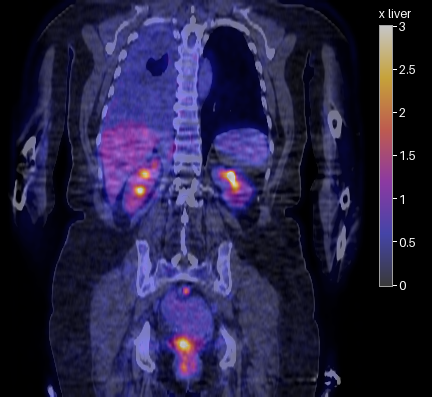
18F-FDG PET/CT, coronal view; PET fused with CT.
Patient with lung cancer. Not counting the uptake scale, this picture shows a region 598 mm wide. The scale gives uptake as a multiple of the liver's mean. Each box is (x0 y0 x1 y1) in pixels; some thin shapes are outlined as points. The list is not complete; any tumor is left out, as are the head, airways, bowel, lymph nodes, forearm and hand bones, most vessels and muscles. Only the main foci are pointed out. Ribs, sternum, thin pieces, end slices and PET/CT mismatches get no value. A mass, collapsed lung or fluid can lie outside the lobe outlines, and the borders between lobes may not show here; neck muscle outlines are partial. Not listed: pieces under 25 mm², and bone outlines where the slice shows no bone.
The plane lies in the back part of the trunk.
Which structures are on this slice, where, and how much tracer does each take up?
| Structure | Location | Uptake |
|---|---|---|
| left kidney | (214 169 251 208) | mean uptake 1.6 times the liver's |
| right kidney | (121 163 160 212) | mean uptake 1.5 times the liver's |
| liver | (101 128 153 202) | here 1.0 times the whole liver's mean |
| left lower lobe | (201 47 267 162) | mean uptake 0.2 times the liver's |
| left upper lobe | (206 28 254 68) | mean uptake 0.2 times the liver's |
| spleen | (214 128 267 174) | mean uptake 0.6 times the liver's |
| aorta | (198 59 213 99) | mean uptake 0.6 times the liver's |
| left deep back muscles | (187 197 225 249) and (196 6 213 24) | mean uptake 0.3 times the liver's |
| right deep back muscles | (140 200 179 252) and (171 6 189 27) | mean uptake 0.3 times the liver's |
| left gluteus maximus | (238 269 278 396) | mean uptake 0.2 times the liver's |
| right gluteus maximus | (91 272 127 396) | mean uptake 0.3 times the liver's |
| left gluteus medius | (231 250 245 283) | mean uptake 0.2 times the liver's |
| right gluteus medius | (121 247 137 299) | mean uptake 0.4 times the liver's |
| left ilium | (215 244 231 296) | mean uptake 0.5 times the liver's |
| left hip bone | (220 328 235 368) | mean uptake 0.3 times the liver's |
| right ilium | (136 241 153 296) | mean uptake 0.6 times the liver's |
| right hip bone | (134 322 154 371) | mean uptake 0.5 times the liver's |
| sacrum | (151 253 216 290) | mean uptake 0.5 times the liver's |
| left humerus | (328 109 341 137) | mean uptake 0.2 times the liver's |
| right humerus | (22 138 34 158) | - |
| left scapula | outline 238,9 247,9 246,15 249,21 252,22 253,25 257,25 258,28 261,28 267,46 270,50 273,50 271,58 268,58 266,55 265,41 261,31 257,30 256,27 252,27 242,13 238,12 | - |
| right scapula | outline 136,6 141,6 142,12 139,13 134,21 130,21 126,27 122,27 121,30 118,31 114,49 111,55 109,55 106,49 107,44 113,43 116,31 123,22 129,22 130,19 134,18 136,15 | - |
| vertebrae (parts of 16 levels) | (191 6 193 12) and (190 16 194 24) and (173 19 176 24) and (182 19 212 33) and (181 34 201 52) and (179 50 197 65) and (178 66 197 80) and (178 78 196 93) and (177 94 196 108) and (178 109 197 121) and (176 122 200 140) and (173 141 200 158) and (173 159 200 174) and (168 178 211 205) and (161 184 164 190) and (199 200 202 205) and (181 209 187 224) and (181 228 184 240) and (181 241 186 252) | mean uptake 0.6 times the liver's |
| right ribs | (143 16 164 24) and (173 31 180 40) and (127 34 136 43) and (119 50 125 62) and (114 69 119 77) and (108 88 112 96) and (102 106 106 118) and (96 134 99 143) and (98 169 101 177) | - |
| left ribs | outline 219,19 230,19 231,22 238,22 239,25 243,25 243,27 246,28 248,33 244,33 243,30 239,30 238,27 232,27 231,24 214,24 214,22 218,22 and (203 34 208 43) and (249 44 255 52) and (256 63 261 74) and (261 81 265 90) and (261 97 266 108) and (267 116 271 127) and (270 141 273 152) and (266 169 269 177) | - |
On PET there is increased uptake at (224 172 238 190), in or next to the left kidney (peak above 3 times the liver's mean, the top of the scale). On PET there is increased uptake at (135 188 144 193) and (140 172 148 177), in or next to the right kidney (highest among them: peak above 3 times the liver's mean, the top of the scale).
There is increased uptake at (177 338 190 349) (peak above 3 times the liver's mean, the top of the scale).